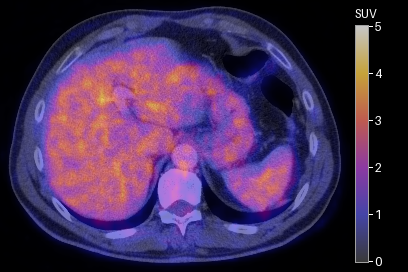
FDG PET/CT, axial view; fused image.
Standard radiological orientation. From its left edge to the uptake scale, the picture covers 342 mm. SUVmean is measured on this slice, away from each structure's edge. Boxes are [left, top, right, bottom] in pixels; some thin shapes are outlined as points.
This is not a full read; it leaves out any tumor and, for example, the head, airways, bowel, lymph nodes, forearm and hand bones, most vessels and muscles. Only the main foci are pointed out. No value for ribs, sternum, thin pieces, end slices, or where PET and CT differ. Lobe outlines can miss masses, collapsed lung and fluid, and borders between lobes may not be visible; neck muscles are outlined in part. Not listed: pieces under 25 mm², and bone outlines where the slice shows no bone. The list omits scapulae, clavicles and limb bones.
Level of the lung bases and upper abdomen.
On this slice:
- Liver: [42, 37, 208, 219]; SUVmean 2.5
- Left lower lobe: outline 203,180 208,190 234,211 256,214 287,206 275,216 258,222 222,219 211,210 206,200
- Right lower lobe: outline 154,191 156,197 152,208 145,219 133,227 92,227 71,213 88,220 127,220 142,210
- Spleen: [222, 146, 290, 210]; SUVmean 2.2
- Stomach: [197, 67, 253, 168]; SUVmean 2.0
- Aorta: [171, 144, 198, 168]; SUVmean 2.2
- Inferior vena cava: [142, 138, 159, 154]
- Portal and splenic vein: [113, 86, 135, 114]
- Left deep back muscles: [188, 224, 242, 248]; SUVmean 0.8
- Right deep back muscles: [129, 228, 178, 248]; SUVmean 0.9
- Vertebra: [159, 169, 201, 208] and [160, 211, 201, 233]; SUVmean 1.6
- Right ribs: [57, 48, 79, 71] and [36, 101, 44, 122] and [34, 148, 42, 171] and [52, 198, 70, 220] and [108, 229, 135, 237]
- Left ribs: [268, 44, 291, 68] and [303, 92, 313, 110] and [310, 134, 316, 154] and [292, 184, 307, 210] and [225, 224, 255, 233]